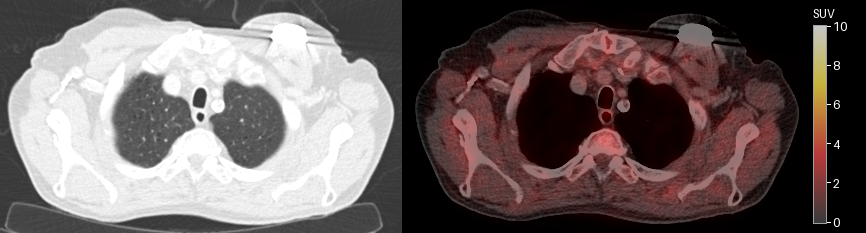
PET/CT with FDG, axial view (lung window); CT on the left, PET fused with CT on the right.
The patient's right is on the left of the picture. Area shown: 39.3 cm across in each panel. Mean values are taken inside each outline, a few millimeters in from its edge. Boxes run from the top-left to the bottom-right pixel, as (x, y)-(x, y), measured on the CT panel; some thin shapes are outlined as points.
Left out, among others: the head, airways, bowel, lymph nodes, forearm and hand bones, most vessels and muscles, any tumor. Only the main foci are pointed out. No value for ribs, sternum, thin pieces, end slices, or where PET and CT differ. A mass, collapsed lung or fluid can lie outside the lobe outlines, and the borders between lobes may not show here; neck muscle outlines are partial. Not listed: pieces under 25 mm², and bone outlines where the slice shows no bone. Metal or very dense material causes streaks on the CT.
The slice passes through the thoracic inlet.
[{"structure": "left upper lobe", "location": "(211, 80)-(285, 168)", "uptake": "SUVmean 0.4"}, {"structure": "right upper lobe", "location": "(112, 72)-(194, 167)", "uptake": "SUVmean 0.4"}, {"structure": "left deep back muscles", "location": "(200, 177)-(233, 201)", "uptake": "SUVmean 1.0"}, {"structure": "right deep back muscles", "location": "(155, 172)-(190, 197)", "uptake": "SUVmean 0.9"}, {"structure": "left clavicle", "location": "(218, 51)-(234, 66)"}, {"structure": "left scapula", "location": "outline (341, 123) (346, 123) (352, 134) (340, 144) (330, 171) (329, 185) (335, 195) (333, 201) (322, 204) (326, 185) (317, 174) (307, 178) (302, 186) (279, 193) (282, 184) (295, 182) (325, 158) (331, 132)", "uptake": "SUVmean 1.3"}, {"structure": "right scapula", "location": "outline (54, 109) (59, 109) (67, 117) (75, 151) (115, 188) (113, 201) (110, 201) (110, 191) (101, 180) (81, 164) (73, 165) (67, 172) (63, 195) (55, 192) (63, 168) (55, 145) (55, 132) (47, 123) (47, 117)", "uptake": "SUVmean 1.6"}, {"structure": "sternum", "location": "(172, 30)-(229, 53)"}, {"structure": "vertebrae (parts of two levels)", "location": "(178, 129)-(216, 153) and (161, 155)-(188, 179) and (203, 157)-(231, 182) and (191, 172)-(202, 182)", "uptake": "SUVmean 2.3"}, {"structure": "right ribs", "location": "(141, 60)-(155, 71) and (101, 69)-(122, 117) and outline (175, 146) (179, 151) (176, 158) (153, 176) (135, 177) (117, 167) (120, 165) (141, 169) (154, 168) (173, 153)"}, {"structure": "left ribs", "location": "(245, 66)-(263, 83) and (283, 103)-(299, 130) and outline (218, 148) (219, 155) (232, 164) (267, 174) (252, 180) (233, 176) (218, 160) (216, 155)"}]